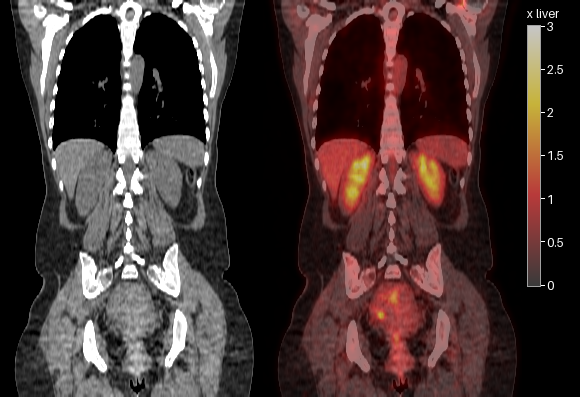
18F-FDG PET/CT, coronal reformat; left: CT; right: fused PET/CT.
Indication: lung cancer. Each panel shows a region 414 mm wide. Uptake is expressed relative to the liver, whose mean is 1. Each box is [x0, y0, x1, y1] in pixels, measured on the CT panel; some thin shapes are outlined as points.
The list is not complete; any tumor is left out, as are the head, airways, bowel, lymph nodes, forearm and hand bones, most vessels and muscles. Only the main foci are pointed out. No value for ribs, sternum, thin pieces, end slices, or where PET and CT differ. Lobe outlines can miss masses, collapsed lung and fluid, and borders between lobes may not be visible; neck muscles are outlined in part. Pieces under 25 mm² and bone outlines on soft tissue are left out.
The plane lies in the back part of the trunk.
| Structure | Location | Uptake |
|---|---|---|
| left kidney | [146, 150, 181, 205] | mean uptake 1.6 times the liver's |
| right kidney | [76, 150, 111, 215] | mean uptake 1.8 times the liver's |
| liver | [56, 141, 102, 199] | mean uptake on this slice 1.0 times the whole liver's mean |
| left lower lobe | [138, 66, 205, 146] | mean uptake 0.3 times the liver's |
| right lower lobe | [53, 59, 120, 152] | mean uptake 0.2 times the liver's |
| left upper lobe | [134, 16, 199, 77] | mean uptake 0.2 times the liver's |
| right upper lobe | [61, 16, 120, 71] | mean uptake 0.2 times the liver's |
| spleen | [153, 134, 203, 168] | mean uptake 0.8 times the liver's |
| aorta | [132, 56, 144, 93] | mean uptake 0.8 times the liver's |
| pulmonary artery | [154, 72, 160, 83] | - |
| left deep back muscles | [133, 188, 172, 252] and [138, 0, 143, 2] | mean uptake 0.3 times the liver's |
| right deep back muscles | [83, 197, 123, 258] and [110, 0, 122, 5] | mean uptake 0.3 times the liver's |
| left gluteus maximus | [197, 275, 224, 396] | mean uptake 0.3 times the liver's |
| right gluteus maximus | [42, 284, 71, 396] | mean uptake 0.3 times the liver's |
| left gluteus medius | [179, 253, 199, 308] | mean uptake 0.3 times the liver's |
| right gluteus medius | [68, 263, 82, 312] | mean uptake 0.3 times the liver's |
| left ilium | [161, 244, 179, 296] | mean uptake 0.6 times the liver's |
| left hip bone | [165, 309, 186, 368] | mean uptake 0.5 times the liver's |
| right ilium | [80, 253, 99, 299] | mean uptake 0.7 times the liver's |
| right hip bone | [83, 319, 106, 371] | mean uptake 0.5 times the liver's |
| sacrum | [97, 269, 112, 290] and [147, 266, 164, 287] and [121, 266, 137, 277] and [133, 256, 144, 265] and [115, 256, 122, 265] | mean uptake 0.6 times the liver's |
| left clavicle | [173, 0, 183, 5] | - |
| right clavicle | [50, 0, 71, 12] | - |
| left humerus | [200, 0, 224, 15] | mean uptake 0.2 times the liver's |
| right humerus | [34, 3, 45, 18] | - |
| left scapula | outline 183,3 188,3 189,6 200,6 203,13 211,13 213,18 208,40 195,13 190,12 187,15 184,12 and [210, 53, 216, 96] | mean uptake 0.6 times the liver's |
| right scapula | outline 51,13 53,16 64,16 66,13 68,21 53,34 42,93 42,41 45,37 43,22 45,16 50,16 | mean uptake 0.5 times the liver's |
| vertebrae (parts of 18 levels) | [127, 0, 132, 2] and [120, 3, 141, 12] and outline 109,6 112,6 113,9 118,9 119,13 124,13 126,22 131,22 132,19 135,18 137,9 137,12 140,13 140,15 138,16 138,24 136,27 134,24 121,24 122,19 119,15 112,15 and [121, 25, 135, 40] and [122, 41, 133, 49] and [123, 50, 131, 62] and [123, 63, 128, 65] and [124, 84, 128, 87] and [126, 97, 130, 99] and [121, 100, 134, 115] and [119, 116, 138, 130] and [118, 131, 140, 146] and [117, 147, 139, 162] and [116, 169, 124, 193] and [132, 169, 142, 193] and [113, 184, 119, 193] and [137, 184, 142, 193] and [123, 194, 132, 205] and [125, 213, 131, 224] and [126, 228, 131, 240] and [124, 244, 132, 252] | mean uptake 0.7 times the liver's |
| right ribs | outline 97,9 109,9 109,12 107,12 106,15 94,15 93,18 89,18 88,21 85,21 83,24 86,16 89,16 90,13 96,13 and [66, 34, 71, 43] and [59, 50, 63, 58] and [56, 66, 59, 77] and [53, 84, 56, 96] and [50, 100, 54, 112] and [49, 119, 52, 127] and [48, 138, 51, 146] and [52, 159, 55, 168] and [59, 181, 62, 190] | - |
| left ribs | [146, 9, 150, 15] and [179, 22, 186, 30] and [192, 38, 197, 46] and [198, 50, 201, 58] and [199, 66, 203, 74] and [201, 81, 205, 90] and [203, 94, 207, 105] and [203, 109, 207, 121] and [206, 128, 208, 140] and [205, 153, 208, 165] and [198, 178, 200, 187] | - |
Increased uptake in or close to the left kidney lies at [158, 156, 162, 174] and [163, 175, 170, 187]; brightest of these: peak uptake 2.4 times the liver's mean. On PET there is increased uptake at [85, 188, 93, 196], [89, 175, 99, 180] and [90, 159, 104, 171], in or next to the right kidney (highest among them: peak uptake 2.7 times the liver's mean).